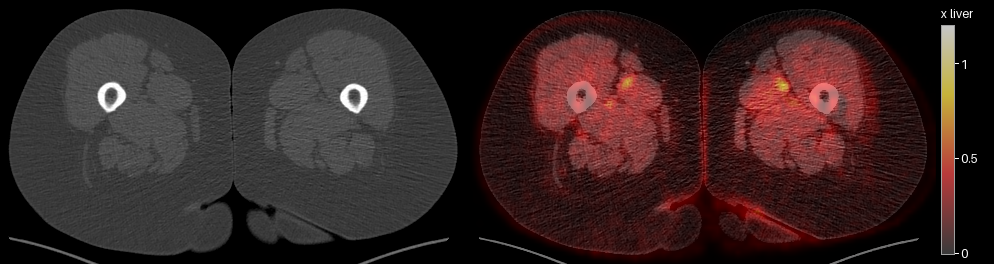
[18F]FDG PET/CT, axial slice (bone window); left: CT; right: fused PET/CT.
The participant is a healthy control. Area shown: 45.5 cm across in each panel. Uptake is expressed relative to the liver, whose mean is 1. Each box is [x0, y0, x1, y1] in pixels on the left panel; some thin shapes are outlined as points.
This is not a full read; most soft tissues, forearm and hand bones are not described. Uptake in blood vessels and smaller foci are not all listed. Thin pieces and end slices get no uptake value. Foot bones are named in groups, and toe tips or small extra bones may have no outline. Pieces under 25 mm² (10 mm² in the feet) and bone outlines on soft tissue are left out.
Thigh level.
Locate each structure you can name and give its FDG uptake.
Left femur, [339, 82, 368, 113], mean uptake 0.3 times the liver's. The right femur is at [97, 80, 126, 113], mean uptake 0.2 times the liver's.